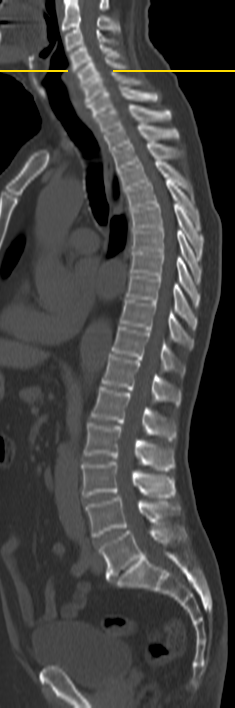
The yellow line on this side view shows where the following axial slice lies.
The line runs through the body of C5.
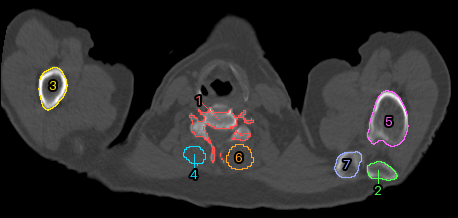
Axial CT, bone window.
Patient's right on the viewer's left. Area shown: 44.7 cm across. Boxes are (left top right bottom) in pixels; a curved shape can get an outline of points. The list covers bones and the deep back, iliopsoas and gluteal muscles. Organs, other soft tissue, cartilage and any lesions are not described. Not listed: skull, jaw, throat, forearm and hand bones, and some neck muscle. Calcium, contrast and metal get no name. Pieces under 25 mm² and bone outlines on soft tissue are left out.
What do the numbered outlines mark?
1: C5 vertebra
2: left scapula
3: right humerus
4: right deep back muscles (part)
5: left humerus
6: left deep back muscles (part)
7: left clavicle
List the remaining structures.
Part of C6: (237 126 250 134)